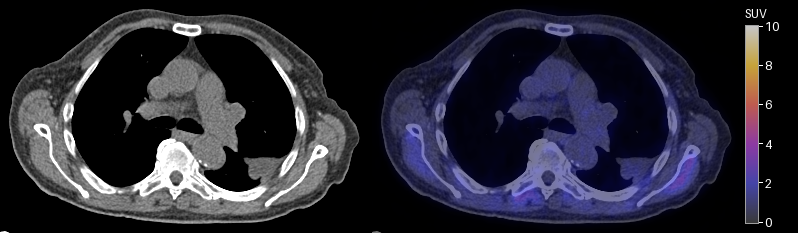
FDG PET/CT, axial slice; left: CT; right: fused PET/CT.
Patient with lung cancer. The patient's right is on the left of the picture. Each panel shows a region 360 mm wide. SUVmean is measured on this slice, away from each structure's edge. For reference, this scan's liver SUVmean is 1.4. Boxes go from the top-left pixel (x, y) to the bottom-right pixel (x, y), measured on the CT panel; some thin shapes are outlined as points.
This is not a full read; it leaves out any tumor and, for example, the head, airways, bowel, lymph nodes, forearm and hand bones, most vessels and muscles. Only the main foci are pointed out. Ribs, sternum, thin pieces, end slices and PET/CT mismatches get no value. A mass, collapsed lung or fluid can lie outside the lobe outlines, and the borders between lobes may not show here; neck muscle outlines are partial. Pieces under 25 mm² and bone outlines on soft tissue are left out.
Thoracic level.
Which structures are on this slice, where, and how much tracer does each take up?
Left lower lobe at (206, 147) to (258, 190). Right lower lobe at outline (164, 130) (168, 137) (157, 144) (153, 169) (145, 177) (128, 185) (112, 185) (104, 180) (136, 165). Left upper lobe (195, 35) to (295, 156): SUVmean about 0.3, well below the liver. The right upper lobe is at (72, 29) to (186, 178), SUVmean about 0.3, well below the liver. Aorta (164, 59) to (197, 92) and (192, 135) to (225, 169): SUVmean about 1.1, below the liver. Pulmonary artery (197, 73) to (234, 144): SUVmean about 1.1, below the liver. Left deep back muscles, (178, 192) to (211, 209), SUVmean about 1.3. Right deep back muscles: (140, 189) to (169, 208). Left scapula at outline (318, 145) (325, 147) (327, 152) (311, 162) (300, 182) (266, 205) (268, 200) (289, 188) (301, 177) (314, 148). The right scapula is at outline (36, 124) (44, 124) (49, 128) (53, 158) (62, 171) (86, 191) (87, 197) (83, 196) (53, 162) (49, 153) (49, 142) (34, 128). Sternum at (173, 23) to (200, 36). The vertebrae (parts of two levels) are at outline (169, 139) (171, 141) (166, 144) (173, 146) (166, 150) (166, 158) (181, 162) (191, 159) (189, 177) (199, 182) (211, 197) (203, 197) (188, 186) (174, 188) (179, 187) (184, 178) (177, 169) (169, 172) (171, 185) (140, 194) (147, 184) (161, 177) (161, 161) (157, 155) and (169, 142) to (191, 158) and (170, 189) to (180, 198). The right ribs are at (75, 61) to (97, 92) and (64, 104) to (72, 121) and (64, 130) to (74, 155) and (132, 163) to (159, 192) and outline (83, 169) (89, 170) (110, 187) (120, 189) (120, 192) (101, 192) (87, 180) (81, 171). Left ribs: (272, 61) to (294, 95) and (295, 109) to (303, 134) and (280, 151) to (296, 175) and outline (195, 166) (208, 181) (224, 190) (246, 192) (262, 187) (263, 191) (248, 200) (213, 197) (212, 192) (192, 175).
Focal uptake in the chest, left of the midline, next to the left scapula, at (299, 174) to (312, 187): peak SUV 3.0 in this picture. There is a focus of increased uptake in the chest, left of the midline, next to the left scapula (peak SUV 2.8 in this picture), at (314, 158) to (320, 170). Focal uptake in the right deep back muscles, at (144, 195) to (152, 199): peak SUV 2.6 in this picture. At the edge of a vertebra, degenerative change or muscle can take up FDG; infection, inflammation or a tumor can look the same.